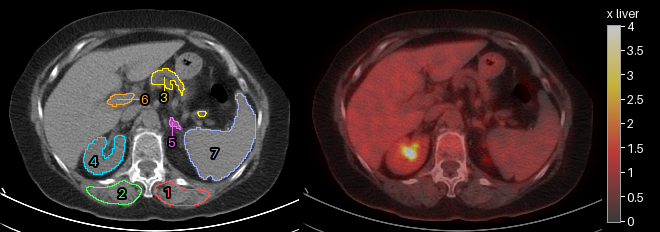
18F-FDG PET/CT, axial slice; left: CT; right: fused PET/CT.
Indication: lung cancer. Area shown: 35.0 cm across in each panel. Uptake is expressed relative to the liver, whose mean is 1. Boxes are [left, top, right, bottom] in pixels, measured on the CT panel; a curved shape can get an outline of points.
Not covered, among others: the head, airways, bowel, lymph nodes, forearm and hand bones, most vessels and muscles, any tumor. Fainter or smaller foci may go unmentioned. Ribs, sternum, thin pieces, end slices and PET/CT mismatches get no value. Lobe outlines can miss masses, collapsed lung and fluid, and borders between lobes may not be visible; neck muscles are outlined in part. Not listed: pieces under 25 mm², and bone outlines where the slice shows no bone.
Abdomen.
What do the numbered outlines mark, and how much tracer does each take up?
1: left paraspinal muscles, about 0.4 x liver
2: right paraspinal muscles, about 0.4 x liver
3: pancreas
4: right kidney, about 1.4 x liver
5: left adrenal
6: portal or splenic vein
7: spleen, about 0.8 x liver
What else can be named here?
Liver: [44, 40, 182, 167]; here 1.0 times the whole liver's mean
Stomach with its contents: [175, 52, 202, 80] and [183, 90, 187, 97]; about 0.8 x liver
Aorta: [142, 109, 159, 126]; about 0.8 x liver
IVC: [121, 105, 138, 120]
Vertebrae (parts of two levels): [126, 129, 164, 181] and outline 156,174 160,177 160,180 155,181 151,185 151,196 145,196 146,188 144,184 135,180 135,177 138,175 148,179 154,177; about 1.1 x liver
Right ribs: [50, 67, 56, 78] and [38, 102, 41, 116] and [54, 155, 66, 170] and [99, 179, 114, 183]
Left ribs: [257, 112, 262, 125] and [232, 165, 245, 178] and [175, 179, 187, 184]
Increased uptake in or close to the right kidney lies at [98, 142, 115, 160]; peak above the display maximum of 4 x liver.